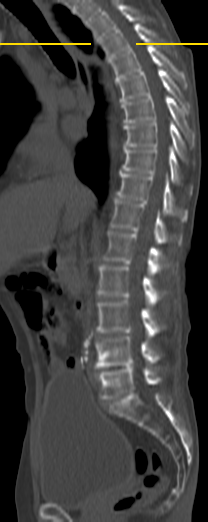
The yellow line on this side view shows where the following axial slice lies.
The line crosses the T5 vertebral body.
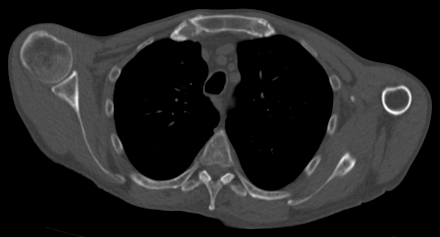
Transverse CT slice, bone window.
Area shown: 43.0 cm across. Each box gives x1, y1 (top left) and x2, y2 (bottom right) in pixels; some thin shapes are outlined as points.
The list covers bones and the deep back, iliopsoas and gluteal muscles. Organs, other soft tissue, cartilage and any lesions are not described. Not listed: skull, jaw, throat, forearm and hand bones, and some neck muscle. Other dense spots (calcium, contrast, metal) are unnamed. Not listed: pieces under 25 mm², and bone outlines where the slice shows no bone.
| Structure | Location |
|---|---|
| T5 vertebra | x1=200 y1=131 x2=233 y2=167 and x1=201 y1=178 x2=228 y2=210 |
| part of T6 | x1=181 y1=180 x2=199 y2=190 and x1=231 y1=185 x2=245 y2=196 and x1=218 y1=172 x2=233 y2=182 and x1=200 y1=171 x2=210 y2=180 |
| left 1st rib | x1=266 y1=23 x2=274 y2=36 |
| left 2nd rib | x1=301 y1=41 x2=316 y2=56 |
| left 3rd rib | x1=329 y1=75 x2=340 y2=90 |
| left 4th rib | x1=328 y1=115 x2=336 y2=134 |
| left 5th rib | x1=304 y1=155 x2=319 y2=174 |
| left 6th rib | outline 235,169 251,185 261,191 279,191 288,194 276,199 252,196 243,186 |
| right 1st rib | x1=171 y1=24 x2=185 y2=40 |
| right 2nd rib | x1=137 y1=38 x2=153 y2=50 |
| right 3rd rib | x1=109 y1=66 x2=120 y2=80 |
| right 4th rib | x1=106 y1=100 x2=113 y2=116 |
| right 5th rib | x1=110 y1=134 x2=122 y2=153 |
| right 6th rib | outline 197,161 198,167 177,187 147,188 132,179 134,172 150,180 171,180 189,170 |
| sternum | x1=194 y1=15 x2=252 y2=34 |
| left humerus | x1=381 y1=84 x2=411 y2=115 |
| right humerus | x1=20 y1=31 x2=72 y2=83 |
| left scapula | outline 346,151 354,156 354,164 348,173 330,180 300,203 288,202 290,197 302,199 318,189 |
| right scapula | outline 72,69 78,77 79,113 90,149 103,168 113,175 122,176 122,180 116,180 100,168 85,142 75,112 52,90 52,85 |
| left deep back muscles | x1=218 y1=189 x2=243 y2=207 |
| right deep back muscles | x1=181 y1=186 x2=208 y2=204 |